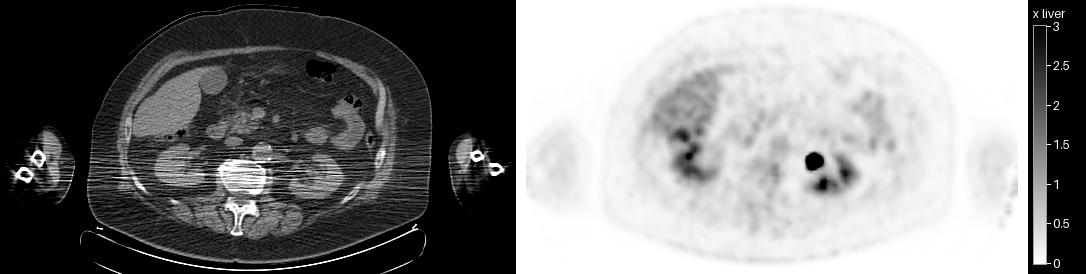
FDG PET/CT, axial view; left: CT; right: PET, darker meaning more uptake.
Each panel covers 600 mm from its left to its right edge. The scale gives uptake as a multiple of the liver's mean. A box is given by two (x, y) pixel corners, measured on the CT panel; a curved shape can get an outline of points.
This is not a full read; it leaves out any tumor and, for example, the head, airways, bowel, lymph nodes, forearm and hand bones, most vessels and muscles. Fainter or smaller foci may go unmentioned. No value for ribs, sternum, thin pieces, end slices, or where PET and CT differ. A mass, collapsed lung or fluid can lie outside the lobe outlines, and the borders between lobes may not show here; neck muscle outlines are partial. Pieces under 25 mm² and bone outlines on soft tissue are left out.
Abdominal level.
Gallbladder (200, 69)-(227, 94): mean uptake 0.3 times the liver's. The left kidney is at (288, 153)-(342, 199), mean uptake 1.7 times the liver's. Right kidney, (155, 143)-(204, 186), mean uptake 1.9 times the liver's. Liver, (133, 66)-(219, 137), mean uptake on this slice 1.2 times the whole liver's mean outside the focus. Pancreas, (227, 107)-(258, 133), mean uptake 0.7 times the liver's. Stomach at (268, 65)-(284, 72). Aorta, (252, 142)-(272, 158), mean uptake 0.8 times the liver's. The inferior vena cava is at (225, 135)-(242, 146). Left deep back muscles (244, 210)-(297, 237): mean uptake 0.4 times the liver's. Right deep back muscles (176, 207)-(231, 231): mean uptake 0.4 times the liver's. Left psoas: (265, 188)-(268, 197). Right psoas at (215, 180)-(222, 195). Vertebrae (parts of two levels): (228, 160)-(264, 193) and (229, 188)-(240, 190) and (250, 201)-(258, 216) and (229, 203)-(251, 235). Right ribs at (134, 178)-(144, 191) and (170, 200)-(181, 203). Left ribs at (376, 154)-(384, 166) and (342, 190)-(356, 202).
Increased uptake in or close to the left kidney lies at (289, 152)-(307, 170), (300, 177)-(314, 190) and (324, 167)-(334, 180); highest among them: peak over 3 x liver, where the scale ends. Increased uptake in or close to the right kidney lies at (163, 145)-(183, 174); peak over 3 x liver, where the scale ends.
There is a focus of increased uptake over the liver (peak uptake 2.8 times the liver's mean), at (159, 130)-(172, 141).